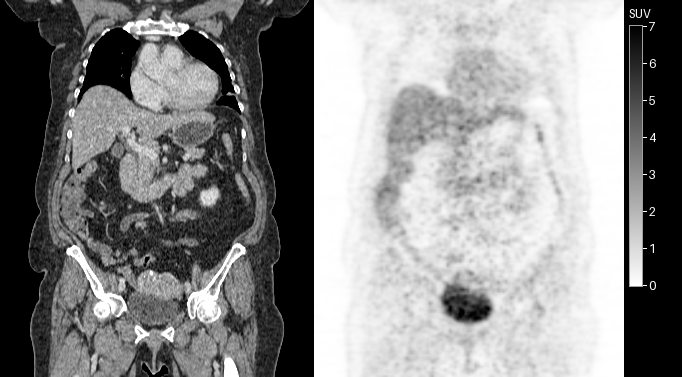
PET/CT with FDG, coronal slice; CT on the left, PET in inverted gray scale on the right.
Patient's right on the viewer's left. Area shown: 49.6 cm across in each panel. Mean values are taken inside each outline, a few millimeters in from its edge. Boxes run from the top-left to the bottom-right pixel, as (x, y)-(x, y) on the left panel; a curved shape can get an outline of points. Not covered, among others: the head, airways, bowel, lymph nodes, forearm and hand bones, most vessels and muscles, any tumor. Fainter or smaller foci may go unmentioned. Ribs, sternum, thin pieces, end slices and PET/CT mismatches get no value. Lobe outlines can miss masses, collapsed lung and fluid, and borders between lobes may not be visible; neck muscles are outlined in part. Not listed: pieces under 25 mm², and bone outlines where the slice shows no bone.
The plane lies in the middle of the trunk.
The bladder is at (128, 293)-(177, 323), peak above the display maximum of SUV 7. The gallbladder is at (112, 144)-(122, 155), mean SUV 0.8, well below the liver. The left kidney is at (198, 186)-(219, 205). Liver (71, 84)-(199, 168): mean SUV 2.7. Lower lobe of the left lung: (216, 96)-(239, 112). Lower lobe of the right lung at (78, 81)-(97, 98). The middle lobe of the right lung is at (84, 60)-(131, 97), mean SUV 0.5, well below the liver. The upper lobe of the left lung is at outline (190, 30) (211, 41) (221, 54) (227, 66) (230, 85) (233, 88) (232, 93) (229, 95) (222, 93) (222, 79) (219, 73) (188, 52) (179, 40) (179, 36), mean SUV 0.6, well below the liver. The upper lobe of the right lung is at (90, 28)-(136, 65), mean SUV 0.5, well below the liver. The pancreas is at (132, 154)-(158, 187) and (184, 146)-(205, 158), mean SUV 1.9, below the liver. Stomach with its contents (172, 113)-(214, 147): mean SUV 0.9, well below the liver. The heart muscle is at outline (186, 62) (204, 64) (215, 73) (218, 83) (217, 93) (213, 100) (207, 106) (196, 108) (195, 110) (172, 108) (168, 106) (165, 100) (165, 88) (182, 103) (200, 103) (210, 97) (214, 83) (212, 82) (212, 77) (203, 68) (189, 68) (180, 78) (177, 78) (172, 72) (173, 68), mean SUV 1.6, below the liver. Right atrium (129, 64)-(164, 110): mean SUV 1.9, below the liver. Left ventricle (164, 68)-(213, 102): mean SUV 1.5, below the liver. The aorta is at (139, 43)-(167, 82) and (153, 203)-(156, 209), mean SUV 2.1, below the liver. Left iliac artery at (184, 281)-(189, 286). Right iliac artery: (120, 278)-(124, 282). Left iliac vein at (186, 287)-(190, 293). The right iliac vein is at (118, 283)-(124, 292). Portal or splenic vein, outline (127, 126) (130, 128) (131, 138) (143, 146) (152, 148) (156, 157) (151, 158) (143, 153) (137, 153) (128, 145) (122, 134) (122, 128) and (182, 152)-(189, 160), mean SUV 1.9, below the liver. Pulmonary trunk (161, 45)-(181, 67): mean SUV 2.0, below the liver. Left gluteus medius, (236, 257)-(251, 299), mean SUV 1.1. Right gluteus medius at (59, 268)-(70, 293). Left gluteus minimus (224, 264)-(236, 303): mean SUV 1.0. The right gluteus minimus is at (71, 259)-(84, 292), mean SUV 1.1. Left iliopsoas muscle, outline (226, 251) (225, 262) (213, 277) (202, 288) (193, 290) (191, 284) (193, 264) (197, 264) (203, 272) (218, 263) and (215, 326)-(224, 340), mean SUV 1.0. Right iliopsoas muscle (88, 261)-(116, 292) and (83, 313)-(95, 335): mean SUV 1.3. The left iliac bone and acetabulum are at outline (234, 244) (243, 246) (245, 252) (237, 256) (230, 264) (219, 285) (216, 299) (204, 299) (195, 309) (193, 318) (190, 318) (187, 307) (190, 294) (195, 291) (201, 291) (220, 271), mean SUV 1.4. Left pubis: (160, 326)-(172, 340). The right iliac bone and acetabulum are at outline (73, 244) (79, 248) (89, 269) (98, 279) (102, 292) (118, 294) (122, 298) (126, 310) (118, 316) (112, 314) (103, 300) (95, 295) (81, 264) (66, 252) (66, 249), mean SUV 1.3. Right pubis: (134, 324)-(147, 340). Left femur, (196, 300)-(219, 322) and (224, 356)-(237, 376), mean SUV 0.7. The right femur is at (93, 300)-(109, 318), mean SUV 0.6. The sternum is at (139, 19)-(172, 35). Right ribs: (122, 23)-(130, 31) and (102, 30)-(107, 35) and (88, 45)-(93, 50) and (83, 60)-(86, 67) and (79, 75)-(83, 82) and (74, 88)-(78, 97) and (69, 109)-(72, 115) and (67, 129)-(70, 136) and (65, 154)-(68, 160). Left ribs: (179, 24)-(188, 33) and (199, 32)-(207, 37) and (217, 45)-(223, 52) and (225, 58)-(230, 67) and (230, 73)-(234, 80) and (234, 84)-(239, 93) and (238, 101)-(242, 112) and (242, 128)-(244, 136) and (242, 152)-(246, 158).
Increased uptake in or close to the bladder lies at (128, 285)-(177, 322); peak above the display maximum of SUV 7.